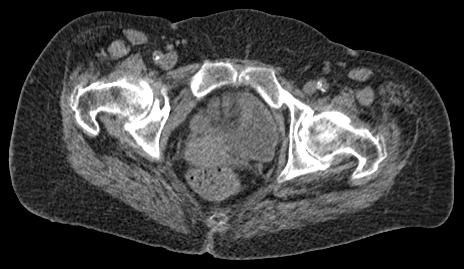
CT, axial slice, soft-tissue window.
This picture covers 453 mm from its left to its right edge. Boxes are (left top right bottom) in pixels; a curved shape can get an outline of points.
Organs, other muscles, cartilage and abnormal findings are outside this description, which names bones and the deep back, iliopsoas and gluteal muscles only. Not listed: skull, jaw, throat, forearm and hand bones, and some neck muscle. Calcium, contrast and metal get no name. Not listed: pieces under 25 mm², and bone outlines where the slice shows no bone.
Pelvis.
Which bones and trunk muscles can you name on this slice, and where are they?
Left hip bone: outline 248,67 273,70 279,85 295,100 313,110 310,119 302,126 302,139 312,153 328,161 327,168 299,174 282,182 277,180 288,162 289,113 282,106 269,105 251,86 239,82 240,73. Right acetabulum and ischium: (125 87 170 159). The right pubic bone is at (191 63 236 97). Left femur at (300 110 386 178). Right femur: (70 77 154 133). Left gluteus maximus: (240 178 388 236). The right gluteus maximus is at outline 71,130 100,157 130,164 151,175 178,204 182,214 181,228 168,228 83,176 72,165 66,152 66,135. Left iliopsoas at (331 90 361 119). Right iliopsoas: (118 55 145 74).